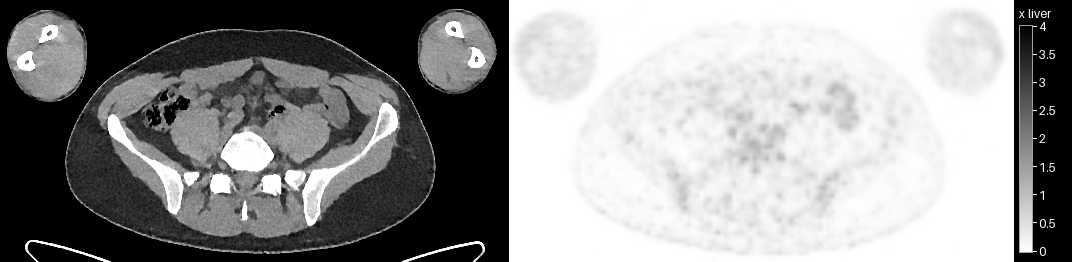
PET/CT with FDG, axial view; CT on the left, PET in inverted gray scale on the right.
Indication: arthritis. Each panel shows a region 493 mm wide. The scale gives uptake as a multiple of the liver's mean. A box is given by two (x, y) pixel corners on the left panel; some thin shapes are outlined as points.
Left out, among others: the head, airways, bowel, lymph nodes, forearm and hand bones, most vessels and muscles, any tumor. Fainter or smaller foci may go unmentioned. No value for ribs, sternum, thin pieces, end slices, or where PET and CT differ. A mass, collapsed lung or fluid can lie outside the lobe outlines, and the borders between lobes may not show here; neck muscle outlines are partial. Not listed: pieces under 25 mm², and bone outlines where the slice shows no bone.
The slice passes through the pelvis.
On this slice:
- Left iliac artery: (268, 120)-(279, 130)
- Right iliac artery: (228, 108)-(243, 124)
- Left iliac vein: (249, 125)-(276, 145)
- Right iliac vein: (220, 122)-(233, 138)
- Left paraspinal muscles: (252, 197)-(300, 235); about 0.3 x liver
- Right paraspinal muscles: (184, 188)-(239, 233); about 0.3 x liver
- Left gluteus medius: outline (388, 136) (393, 137) (393, 148) (387, 162) (352, 185) (336, 201) (324, 204) (324, 192) (332, 180) (364, 159) (380, 140); about 0.2 x liver
- Right gluteus medius: outline (114, 143) (119, 143) (153, 169) (162, 185) (162, 196) (155, 195) (115, 155); about 0.2 x liver
- Left psoas muscle: (275, 112)-(327, 158); about 0.2 x liver
- Left iliacus muscle: outline (372, 116) (376, 117) (373, 131) (362, 148) (333, 164) (314, 165) (338, 145) (351, 142); about 0.2 x liver
- Right psoas muscle: (171, 108)-(219, 158); about 0.2 x liver
- Right iliacus muscle: outline (129, 132) (133, 132) (144, 142) (162, 151) (173, 164) (166, 164) (143, 153) (131, 141); about 0.2 x liver
- Left iliac bone: outline (382, 101) (390, 102) (397, 111) (397, 126) (363, 157) (327, 182) (321, 194) (317, 220) (307, 227) (302, 209) (305, 182) (313, 171) (338, 167) (364, 149) (375, 132); about 0.5 x liver
- Right iliac bone: outline (109, 111) (114, 111) (119, 118) (126, 138) (136, 150) (180, 174) (183, 196) (177, 215) (169, 212) (166, 187) (159, 174) (107, 132); about 0.6 x liver
- Sacrum: (262, 170)-(306, 190) and (184, 171)-(201, 184) and (210, 174)-(228, 186); about 0.4 x liver
- Vertebra: (221, 133)-(274, 170) and (215, 187)-(228, 192) and (242, 207)-(246, 218); about 0.8 x liver